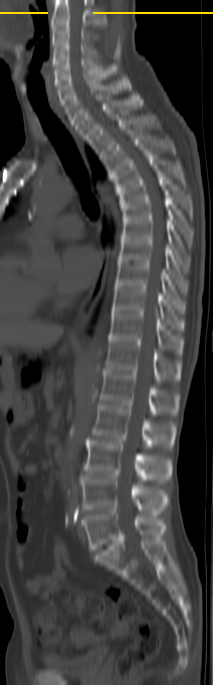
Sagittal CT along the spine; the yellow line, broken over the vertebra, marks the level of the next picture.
The slice is at C2.
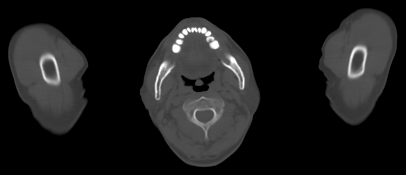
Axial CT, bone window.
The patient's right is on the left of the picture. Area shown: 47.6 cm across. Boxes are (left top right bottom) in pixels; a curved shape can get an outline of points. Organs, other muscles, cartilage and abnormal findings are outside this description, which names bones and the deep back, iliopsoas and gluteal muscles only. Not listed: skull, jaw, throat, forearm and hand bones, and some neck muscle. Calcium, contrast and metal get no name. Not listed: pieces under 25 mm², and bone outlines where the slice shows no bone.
[{"structure": "C2 vertebra", "location": "(183 97 223 139)"}, {"structure": "left humerus", "location": "(347 43 367 78)"}, {"structure": "right humerus", "location": "(39 52 60 85)"}]